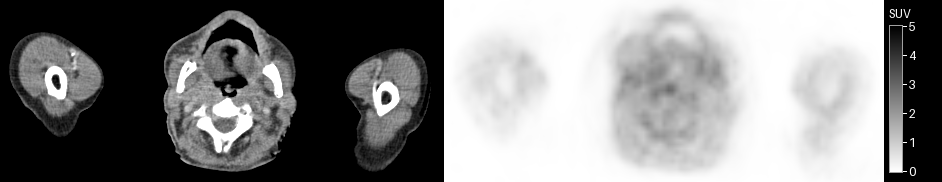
FDG PET/CT, axial view; left: CT; right: PET, darker meaning more uptake.
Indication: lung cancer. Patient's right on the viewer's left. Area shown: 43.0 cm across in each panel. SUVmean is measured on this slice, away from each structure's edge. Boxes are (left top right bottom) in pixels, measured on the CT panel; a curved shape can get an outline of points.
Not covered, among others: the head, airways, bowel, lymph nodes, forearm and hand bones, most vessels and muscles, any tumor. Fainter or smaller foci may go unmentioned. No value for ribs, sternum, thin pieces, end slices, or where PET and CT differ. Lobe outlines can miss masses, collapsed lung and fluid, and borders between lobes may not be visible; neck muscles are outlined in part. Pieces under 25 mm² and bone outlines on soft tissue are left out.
Level of the upper cervical spine.
The left humerus is at (374 80 398 115), SUVmean 0.7. The right humerus is at (45 65 66 98), SUVmean 0.4. Cervical vertebra, (213 98 238 116) and outline 245,104 251,109 251,125 232,141 228,151 224,151 228,140 222,140 220,151 216,151 215,140 199,126 199,120 209,118 218,132 231,132 241,115 247,114 242,108 and (195 106 204 116), SUVmean 1.7.
There is a focus of increased uptake at the level of the upper neck, near the midline, in front of the spine (peak SUV 2.9 in this picture), at (221 86 229 92).